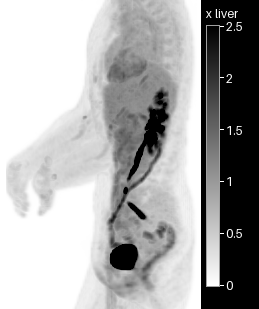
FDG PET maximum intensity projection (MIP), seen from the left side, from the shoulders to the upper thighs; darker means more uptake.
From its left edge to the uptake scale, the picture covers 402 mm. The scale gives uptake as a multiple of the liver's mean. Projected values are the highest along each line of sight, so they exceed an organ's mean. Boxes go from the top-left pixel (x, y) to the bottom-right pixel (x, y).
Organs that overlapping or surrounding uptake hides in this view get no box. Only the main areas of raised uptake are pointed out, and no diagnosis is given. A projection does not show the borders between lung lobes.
[{"structure": "urinary bladder", "location": "(108, 244) to (138, 270)", "uptake": "peak above 2.5 times the liver's mean, the top of the scale"}, {"structure": "kidney region", "location": "(136, 84) to (170, 160)", "uptake": "peak above 2.5 times the liver's mean, the top of the scale"}]
Further areas of uptake project over the abdomen or pelvis at (126, 148) to (143, 180), (127, 201) to (146, 219) and (123, 186) to (127, 194); highest among them: peak above 2.5 times the liver's mean, the top of the scale.